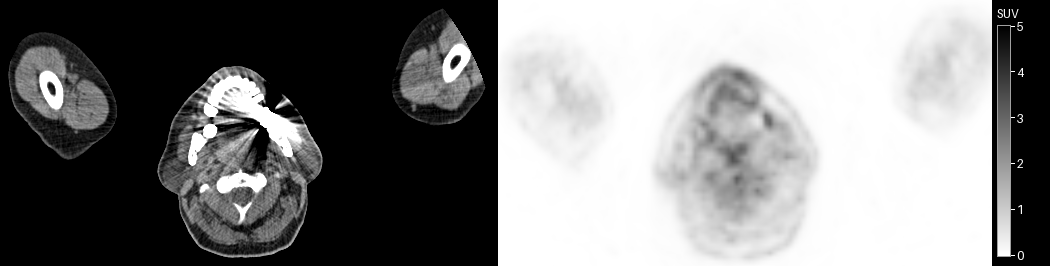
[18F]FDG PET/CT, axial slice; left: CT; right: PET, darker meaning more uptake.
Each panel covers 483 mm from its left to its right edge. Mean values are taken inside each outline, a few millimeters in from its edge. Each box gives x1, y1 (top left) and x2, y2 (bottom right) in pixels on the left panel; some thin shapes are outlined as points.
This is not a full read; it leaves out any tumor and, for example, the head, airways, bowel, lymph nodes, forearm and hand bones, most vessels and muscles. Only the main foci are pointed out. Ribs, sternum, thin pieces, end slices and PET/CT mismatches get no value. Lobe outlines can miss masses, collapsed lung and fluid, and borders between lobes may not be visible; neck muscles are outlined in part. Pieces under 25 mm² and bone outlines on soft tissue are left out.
Level of the upper cervical spine.
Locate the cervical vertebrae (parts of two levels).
At x1=255 y1=172 x2=266 y2=185 and x1=228 y1=172 x2=258 y2=191 and x1=216 y1=177 x2=229 y2=191 and x1=201 y1=185 x2=209 y2=191 and x1=236 y1=205 x2=249 y2=221.
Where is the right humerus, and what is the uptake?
At x1=40 y1=71 x2=62 y2=111; SUVmean 0.4.
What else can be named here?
Left humerus: x1=442 y1=44 x2=469 y2=83; SUVmean 0.7